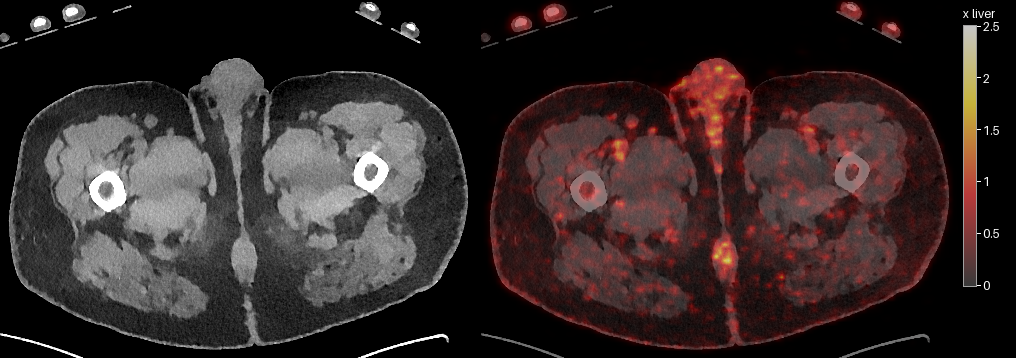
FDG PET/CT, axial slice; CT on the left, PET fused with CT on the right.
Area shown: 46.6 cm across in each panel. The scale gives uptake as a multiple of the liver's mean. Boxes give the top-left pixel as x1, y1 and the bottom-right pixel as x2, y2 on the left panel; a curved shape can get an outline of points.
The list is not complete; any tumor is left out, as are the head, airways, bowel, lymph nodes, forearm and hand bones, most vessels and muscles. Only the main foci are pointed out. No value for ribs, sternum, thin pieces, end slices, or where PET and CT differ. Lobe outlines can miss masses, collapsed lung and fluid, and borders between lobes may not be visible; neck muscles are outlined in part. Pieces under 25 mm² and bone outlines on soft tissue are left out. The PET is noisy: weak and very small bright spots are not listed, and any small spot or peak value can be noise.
Upper thighs.
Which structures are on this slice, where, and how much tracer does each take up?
Left gluteus maximus x1=310 y1=216 x2=407 y2=300: mean uptake 0.2 times the liver's. Right gluteus maximus, x1=79 y1=236 x2=201 y2=314, mean uptake 0.2 times the liver's. Left femur x1=355 y1=151 x2=388 y2=191: mean uptake 0.3 times the liver's. Right femur x1=89 y1=169 x2=125 y2=210: mean uptake 0.4 times the liver's.